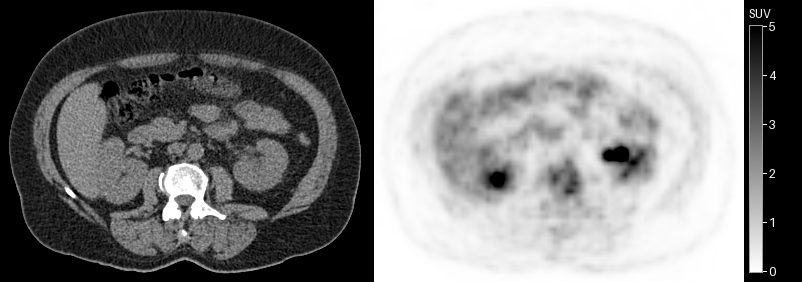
PET/CT with FDG, transverse slice; left: CT; right: PET, darker meaning more uptake.
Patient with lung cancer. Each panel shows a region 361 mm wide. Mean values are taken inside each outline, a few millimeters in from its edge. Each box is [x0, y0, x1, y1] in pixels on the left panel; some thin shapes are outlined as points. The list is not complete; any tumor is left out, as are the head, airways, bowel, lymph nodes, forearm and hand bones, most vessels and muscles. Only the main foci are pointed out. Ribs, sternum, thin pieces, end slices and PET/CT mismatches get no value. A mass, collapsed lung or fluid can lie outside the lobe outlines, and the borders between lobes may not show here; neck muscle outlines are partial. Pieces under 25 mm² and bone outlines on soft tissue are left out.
Abdomen.
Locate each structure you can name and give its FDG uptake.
[{"structure": "left kidney", "location": "[233, 138, 287, 189]", "uptake": "SUVmean 2.2, similar to the liver"}, {"structure": "right kidney", "location": "[97, 137, 146, 203]", "uptake": "SUVmean 2.5, above the liver"}, {"structure": "liver", "location": "[56, 83, 106, 199]", "uptake": "SUVmean 2.0"}, {"structure": "pancreas", "location": "[153, 117, 183, 139]", "uptake": "SUVmean 2.0, similar to the liver"}, {"structure": "aorta", "location": "[187, 143, 204, 159]", "uptake": "SUVmean 1.1, below the liver"}, {"structure": "inferior vena cava", "location": "[168, 143, 184, 153]"}, {"structure": "left deep back muscles", "location": "[191, 215, 252, 254]", "uptake": "SUVmean 0.7"}, {"structure": "right deep back muscles", "location": "[114, 218, 178, 253]", "uptake": "SUVmean 0.6"}, {"structure": "left psoas", "location": "[210, 167, 232, 202]", "uptake": "SUVmean 0.9"}, {"structure": "right psoas", "location": "[142, 169, 156, 205]", "uptake": "SUVmean 0.9"}, {"structure": "vertebrae (parts of two levels)", "location": "[159, 164, 224, 219] and [171, 209, 180, 217] and [191, 209, 196, 216]", "uptake": "SUVmean 2.9"}, {"structure": "right rib", "location": "[65, 187, 73, 196]"}]
On PET there is increased uptake at [229, 146, 265, 166], in or next to the left kidney (peak above SUV 5, the top of the scale). Increased uptake in or close to the right kidney lies at [114, 171, 132, 187]; peak above SUV 5, the top of the scale.